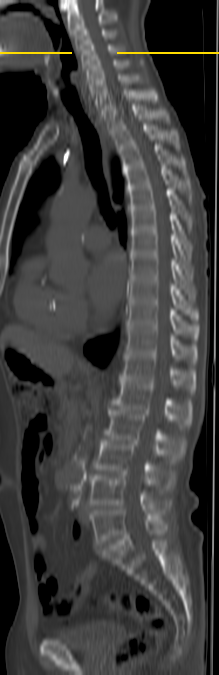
The yellow line on this side view shows where the following axial slice lies.
Level: C4.
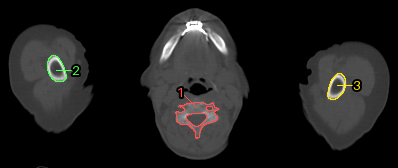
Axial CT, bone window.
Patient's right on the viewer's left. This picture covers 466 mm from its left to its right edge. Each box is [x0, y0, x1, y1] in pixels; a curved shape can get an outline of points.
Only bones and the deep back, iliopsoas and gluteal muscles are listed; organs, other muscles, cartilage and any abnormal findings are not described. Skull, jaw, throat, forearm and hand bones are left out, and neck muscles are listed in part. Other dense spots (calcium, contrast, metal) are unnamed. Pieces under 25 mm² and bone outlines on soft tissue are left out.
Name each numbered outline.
1: C4
2: right humerus
3: left humerus